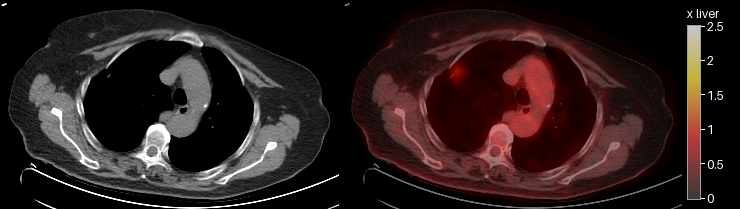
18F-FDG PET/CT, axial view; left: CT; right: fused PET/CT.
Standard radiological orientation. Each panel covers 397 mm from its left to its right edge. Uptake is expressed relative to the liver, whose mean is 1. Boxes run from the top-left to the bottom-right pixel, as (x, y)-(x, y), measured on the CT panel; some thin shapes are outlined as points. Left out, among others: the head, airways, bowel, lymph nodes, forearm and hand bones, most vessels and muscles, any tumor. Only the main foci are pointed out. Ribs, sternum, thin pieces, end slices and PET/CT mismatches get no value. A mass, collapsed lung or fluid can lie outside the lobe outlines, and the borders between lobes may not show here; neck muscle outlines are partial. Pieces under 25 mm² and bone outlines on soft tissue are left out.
The slice passes through the chest.
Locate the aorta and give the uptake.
At (166, 60)-(211, 137); mean uptake 0.8 times the liver's.
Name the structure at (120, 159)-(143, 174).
Right deep back muscles, mean uptake 0.3 times the liver's.
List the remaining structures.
Right lower lobe: (107, 142)-(138, 151)
Vertebrae (parts of two levels): (154, 125)-(169, 140) and outline (150, 127) (168, 141) (160, 155) (170, 167) (169, 171) (158, 163) (147, 166) (141, 158) (133, 156) (143, 150)
Right ribs: (107, 49)-(125, 66) and (82, 79)-(89, 94) and (77, 101)-(83, 116) and (83, 125)-(98, 149)
Left scapula: outline (270, 142) (276, 144) (273, 148) (265, 152) (259, 162) (235, 173) (224, 183) (219, 182) (223, 177) (256, 162) (262, 156) (267, 144)
Sternum: (170, 33)-(201, 46)
Left lower lobe: (169, 137)-(210, 171); mean uptake 0.3 times the liver's
Right upper lobe: (84, 42)-(188, 146); mean uptake 0.3 times the liver's
Left ribs: (227, 53)-(243, 83) and (253, 104)-(258, 122) and (236, 131)-(251, 156) and (162, 147)-(168, 158) and (197, 164)-(225, 179)
Right scapula: outline (53, 108) (61, 111) (63, 131) (86, 156) (97, 161) (97, 167) (80, 161) (79, 151) (61, 131) (60, 120) (52, 112)
Left upper lobe: (184, 48)-(252, 166); mean uptake 0.2 times the liver's
Left deep back muscles: (150, 166)-(170, 180)